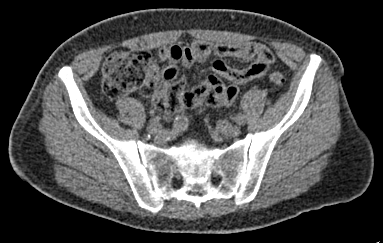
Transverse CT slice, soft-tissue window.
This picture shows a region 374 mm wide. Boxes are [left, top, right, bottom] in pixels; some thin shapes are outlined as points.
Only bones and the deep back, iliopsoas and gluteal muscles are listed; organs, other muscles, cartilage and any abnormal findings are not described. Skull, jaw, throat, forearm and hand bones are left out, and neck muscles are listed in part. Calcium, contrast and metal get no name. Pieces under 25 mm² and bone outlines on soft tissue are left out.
Pelvis.
| Structure | Location |
|---|---|
| left iliac bone | outline 312,54 317,54 320,61 305,107 275,141 254,197 236,203 249,161 249,139 255,133 274,127 286,115 306,77 |
| right iliac bone | outline 62,67 71,68 75,86 95,123 118,141 138,144 138,160 145,168 160,209 150,210 138,203 113,151 79,123 69,91 59,77 |
| sacrum | [139, 139, 249, 209] |
| left paraspinal muscles | [204, 201, 229, 215] |
| right paraspinal muscles | [166, 199, 194, 218] |
| left gluteus maximus | outline 319,158 326,158 326,166 311,186 275,203 256,204 264,191 297,175 |
| right gluteus maximus | outline 55,165 114,191 137,210 127,212 76,194 56,180 53,175 |
| left gluteus medius | outline 327,79 334,82 337,90 334,135 325,146 288,172 267,180 270,159 309,120 |
| right gluteus medius | outline 47,105 57,110 79,139 117,164 125,178 125,189 116,189 88,172 64,163 50,152 41,132 41,116 |
| left gluteus minimus | outline 318,70 323,71 325,78 314,110 305,123 289,135 284,135 306,107 312,92 313,78 |
| right gluteus minimus | outline 58,87 66,93 69,107 78,123 100,142 101,147 85,140 67,124 59,104 |
| left iliopsoas muscle | [239, 65, 306, 130] |
| right iliopsoas muscle | [84, 96, 145, 138] |